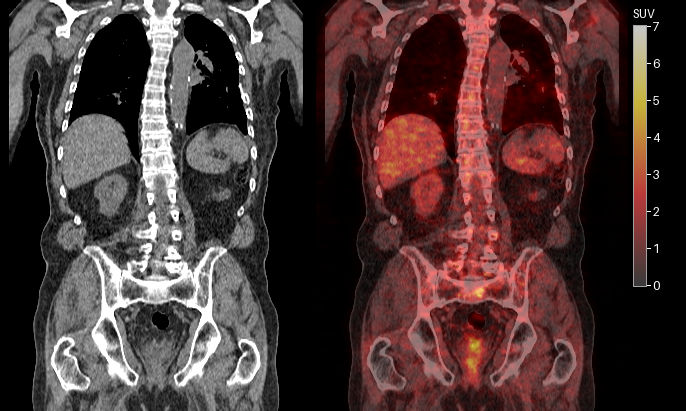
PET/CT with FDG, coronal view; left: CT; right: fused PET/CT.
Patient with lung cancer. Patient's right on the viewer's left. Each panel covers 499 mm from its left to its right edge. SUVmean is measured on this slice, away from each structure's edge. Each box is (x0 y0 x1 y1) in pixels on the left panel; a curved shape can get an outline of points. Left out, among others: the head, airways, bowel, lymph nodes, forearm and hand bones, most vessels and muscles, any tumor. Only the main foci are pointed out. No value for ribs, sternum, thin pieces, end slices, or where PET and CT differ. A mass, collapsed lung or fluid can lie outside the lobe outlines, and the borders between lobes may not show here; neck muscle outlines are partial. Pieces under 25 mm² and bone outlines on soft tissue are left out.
The plane lies in the back part of the trunk.
Left kidney: (216 191 227 198). The right kidney is at (94 173 126 215), mean SUV 2.2. Liver (63 114 129 187): mean SUV 2.6. The lower lobe of the left lung is at (186 71 246 134), mean SUV 0.9. The lower lobe of the right lung is at (69 64 146 160), mean SUV 0.8. Upper lobe of the left lung (183 15 237 87) and (238 101 246 121): mean SUV 0.6. Upper lobe of the right lung, (83 15 148 67), mean SUV 0.6. Spleen, (185 129 248 174), mean SUV 2.0. Aorta (169 43 193 125): mean SUV 1.4. The left gluteus maximus is at (233 396 243 410). The left gluteus medius is at (214 255 257 337), mean SUV 1.0. Right gluteus medius, (54 253 96 339), mean SUV 0.8. Left gluteus minimus: (218 319 221 324). Right gluteus minimus: (79 317 95 335). The left psoas muscle is at (180 197 194 243), mean SUV 1.0. Right psoas muscle at (135 201 140 219). Left iliac bone, acetabulum and ischium, outline 211,246 225,248 213,261 210,274 210,316 217,328 219,339 213,352 207,357 201,368 203,370 201,376 192,376 184,386 176,386 174,373 182,370 185,364 188,363 194,334 202,316 202,312 199,309 190,305 196,290 193,272 200,259 204,256 205,251, mean SUV 1.2. Right iliac bone, acetabulum and ischium outline 86,246 99,246 120,270 118,294 121,305 115,308 112,316 120,336 123,357 128,367 137,375 134,386 124,384 124,381 116,374 114,376 108,374 108,362 94,342 92,332 102,311 102,280 96,261 83,250: mean SUV 1.2. Sacrum, (119 270 194 305), mean SUV 1.9. The left femur is at (227 338 259 386), mean SUV 0.5. Right femur (51 336 89 391): mean SUV 0.5. The left scapula is at outline 258,0 269,1 257,9 252,21 253,29 258,30 261,34 259,42 252,44 250,26 246,17 242,12 238,12 233,8 241,9 242,11 255,8, mean SUV 1.4. Right scapula outline 49,0 65,0 69,8 76,11 86,11 80,12 73,19 69,26 67,38 58,37 55,31 57,26 61,26 66,22 65,13 61,7: mean SUV 1.1. Vertebrae (parts of 18 levels) (144 0 153 3) and (168 0 178 3) and (140 4 156 18) and (164 4 178 18) and (149 19 174 33) and (152 36 171 46) and (151 47 170 61) and (149 60 167 74) and (145 75 164 89) and (143 88 164 102) and (141 103 165 117) and (141 120 167 134) and (141 135 170 151) and (141 152 173 170) and (143 171 158 189) and (161 171 175 187) and (168 190 174 202) and (147 193 153 204) and (148 210 154 224) and (171 210 177 219) and (132 225 156 237) and (172 231 180 239) and (139 242 151 252) and (168 248 180 258) and (127 255 148 271) and (166 261 187 273) and (152 276 159 277): mean SUV 2.2. Right ribs at (122 4 137 10) and (101 17 109 23) and (143 19 148 25) and (147 32 149 38) and (86 34 93 40) and (79 47 84 57) and (74 66 79 74) and (69 83 76 93) and (65 101 71 112) and (63 120 67 130) and (58 146 62 159) and (60 186 64 196) and (74 214 79 222). Left ribs: (182 4 201 10) and (174 17 179 23) and (214 19 222 25) and (229 34 235 42) and (235 53 241 61) and (238 66 243 74) and (242 94 248 104) and (246 109 251 119) and (247 126 252 138) and (251 146 255 159) and (249 178 254 190) and (237 206 243 215).
There is also increased uptake at (154 340 162 352) and (152 358 156 367) (brightest of these: SUV up to 5.0 here).